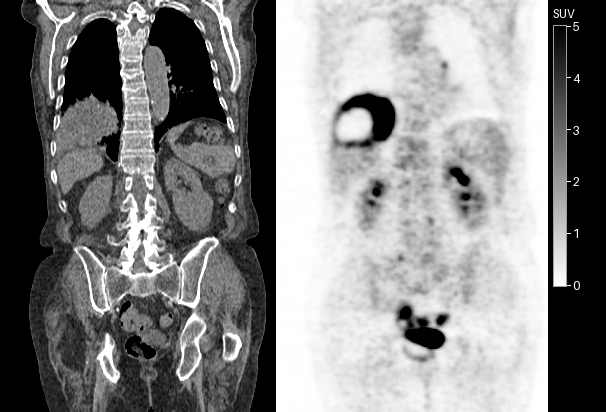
[18F]FDG PET/CT, coronal view; left: CT; right: PET, darker meaning more uptake.
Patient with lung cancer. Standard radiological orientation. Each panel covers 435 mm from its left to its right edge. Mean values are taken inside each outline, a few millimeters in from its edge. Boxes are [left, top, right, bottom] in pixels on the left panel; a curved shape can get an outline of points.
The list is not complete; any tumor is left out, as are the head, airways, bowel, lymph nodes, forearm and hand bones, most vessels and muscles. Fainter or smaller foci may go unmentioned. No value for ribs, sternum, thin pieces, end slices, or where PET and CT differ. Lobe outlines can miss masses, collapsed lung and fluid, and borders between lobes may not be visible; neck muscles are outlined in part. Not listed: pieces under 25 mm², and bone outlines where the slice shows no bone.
The plane lies in the back part of the trunk.
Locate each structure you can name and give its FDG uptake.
Left kidney, [163, 159, 212, 229], SUVmean 2.8. Right kidney [79, 174, 111, 227]: SUVmean 2.7. Liver [56, 150, 102, 194]: SUVmean 1.5. The left lower lobe is at outline 160,47 173,52 182,73 206,86 212,86 225,121 219,121 212,117 193,117 188,121 171,126 162,133 162,136 155,143 156,127 163,123 172,103 177,100 175,96 179,96 185,89 180,83 174,85 172,81 173,64 170,59 165,59 and [149, 39, 155, 44], SUVmean 0.4. Right lower lobe [63, 49, 120, 100] and [106, 139, 118, 160] and [116, 97, 121, 108]: SUVmean 0.3. The left upper lobe is at [149, 9, 212, 85], SUVmean 0.2. Right upper lobe [65, 19, 116, 78]: SUVmean 0.3. Spleen [166, 124, 234, 177]: SUVmean 1.7. Aorta, [144, 45, 169, 123], SUVmean 1.1. Left deep back muscles at [141, 0, 146, 5]. The right deep back muscles are at [112, 0, 129, 10], SUVmean 0.8. Left gluteus maximus at [219, 375, 229, 396]. The right gluteus maximus is at [59, 363, 83, 405] and [48, 305, 61, 344], SUVmean 0.5. Left gluteus medius, [203, 247, 240, 329], SUVmean 0.7. The right gluteus medius is at [59, 255, 88, 317], SUVmean 0.6. The left psoas is at [161, 199, 167, 214] and [156, 185, 160, 192]. The left ilium is at [177, 236, 218, 308], SUVmean 1.4. Left hip bone [175, 313, 205, 379]: SUVmean 0.7. Right ilium, [73, 245, 109, 314], SUVmean 1.3. Right hip bone [97, 333, 118, 383]: SUVmean 0.8. Sacrum [104, 260, 179, 306]: SUVmean 1.3. The left femur is at [222, 331, 240, 360], SUVmean 0.3. Left scapula, outline 202,0 222,0 223,14 226,15 229,21 232,42 239,60 239,80 234,91 230,89 233,73 223,44 218,17 211,7, SUVmean 1.0. Right scapula outline 37,0 46,0 51,12 57,19 65,19 71,13 73,13 70,20 64,21 59,26 53,43 53,51 50,62 50,85 53,90 52,98 49,91 49,67 50,54 56,26 44,12 42,7 37,3: SUVmean 0.8. Vertebrae (parts of 16 levels), [149, 0, 157, 6] and [127, 2, 144, 14] and [114, 11, 130, 23] and [137, 13, 148, 21] and [122, 24, 144, 44] and [120, 43, 141, 57] and [120, 58, 141, 72] and [121, 73, 143, 87] and [123, 86, 146, 100] and [124, 101, 149, 115] and [123, 118, 151, 132] and [121, 135, 153, 153] and [120, 155, 154, 173] and [144, 174, 152, 188] and [125, 176, 131, 188] and [120, 193, 136, 216] and [144, 193, 155, 211] and [116, 210, 162, 239] and outline 128,230 130,230 130,235 135,242 139,240 132,254 128,252 127,242 123,244 120,242 119,244 112,244 107,241 107,236 111,236 117,243 120,242 126,237 and [142, 230, 164, 250] and [107, 247, 133, 265] and [144, 249, 171, 265], SUVmean 1.7. The right ribs are at [81, 11, 113, 23] and [116, 24, 121, 33] and [67, 36, 76, 48] and [117, 41, 121, 46] and [61, 56, 66, 68] and [58, 75, 64, 89] and [56, 96, 62, 109] and [53, 116, 58, 130] and [51, 142, 54, 154] and [51, 170, 55, 183] and [59, 200, 64, 211]. The left ribs are at [158, 0, 188, 10] and [150, 15, 154, 21] and [194, 21, 204, 33] and [144, 26, 148, 35] and [205, 41, 211, 53] and [210, 60, 216, 72] and [213, 79, 219, 91] and [219, 97, 226, 109] and [226, 118, 233, 132] and [235, 146, 239, 156] and [235, 174, 239, 184] and [228, 202, 235, 211].
Increased uptake in or close to the left kidney lies at [173, 167, 193, 184], [185, 193, 193, 199] and [187, 206, 190, 209]; brightest of these: peak above SUV 5, the top of the scale. On PET there is increased uptake at [92, 200, 97, 205] and [96, 182, 105, 196], in or next to the right kidney (highest among them: peak above SUV 5, the top of the scale).
Increased uptake in the chest, right of the midline, next to the right lower lobe covers [59, 92, 119, 145] (peak above SUV 5, the top of the scale). A focus of increased uptake lies in the lower chest or upper abdomen, right of the midline, at [71, 142, 76, 145]; peak SUV 4.3 in this picture.
There is also increased uptake at [123, 305, 168, 347] and [160, 315, 170, 323] (brightest of these: peak above SUV 5, the top of the scale).